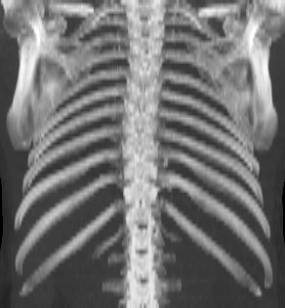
CT, coronal projection of the back half of the rib cage (maximum intensity).
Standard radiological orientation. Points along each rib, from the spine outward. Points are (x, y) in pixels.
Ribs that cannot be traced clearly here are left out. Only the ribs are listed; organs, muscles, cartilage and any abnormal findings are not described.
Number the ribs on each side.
Right 1st rib: (116, 7) (95, 14)
Right 2nd rib: (116, 21) (95, 26) (75, 37)
Right 3rd rib: (117, 39) (96, 41)
Right 4th rib: (117, 55) (96, 61)
Right 5th rib: (115, 72) (94, 78) (72, 92)
Right 6th rib: (114, 92) (92, 98) (69, 109)
Right 7th rib: (111, 112) (90, 117) (68, 126)
Right 8th rib: (110, 133) (89, 139) (68, 148)
Right 9th rib: (110, 154) (89, 162) (69, 174)
Right 10th rib: (111, 176) (90, 190) (70, 204)
Right 11th rib: (112, 209) (92, 228) (71, 245)
Right 12th rib: (113, 240) (94, 255)
Left 1st rib: (174, 7) (195, 15)
Left 2nd rib: (174, 20) (194, 27) (217, 37)
Left 3rd rib: (175, 37) (196, 41)
Left 4th rib: (175, 55) (194, 64)
Left 5th rib: (173, 76) (193, 82) (213, 93)
Left 6th rib: (171, 95) (191, 103) (211, 113)
Left 7th rib: (169, 114) (190, 121) (210, 130)
Left 8th rib: (168, 134) (189, 143) (210, 154)
Left 9th rib: (168, 154) (189, 163) (210, 177)
Left 10th rib: (169, 178) (190, 190) (212, 205)
Left 11th rib: (170, 210) (192, 231) (213, 247)
Left 12th rib: (171, 236)